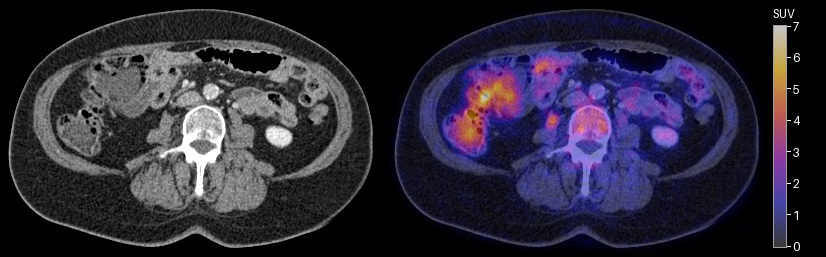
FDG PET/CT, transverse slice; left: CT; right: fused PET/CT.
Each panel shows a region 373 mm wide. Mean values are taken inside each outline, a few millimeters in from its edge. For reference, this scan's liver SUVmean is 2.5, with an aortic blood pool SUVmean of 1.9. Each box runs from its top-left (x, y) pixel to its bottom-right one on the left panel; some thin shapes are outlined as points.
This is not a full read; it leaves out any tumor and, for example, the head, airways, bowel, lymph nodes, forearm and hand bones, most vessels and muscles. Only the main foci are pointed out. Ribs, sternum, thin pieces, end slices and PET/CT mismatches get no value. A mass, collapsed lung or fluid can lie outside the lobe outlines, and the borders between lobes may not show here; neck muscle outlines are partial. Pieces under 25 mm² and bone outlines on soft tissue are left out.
The slice passes through the abdomen.
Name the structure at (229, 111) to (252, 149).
Left psoas, SUVmean about 1.2.
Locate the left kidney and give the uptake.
At (266, 127) to (292, 146); SUVmean about 2.3, similar to the liver.
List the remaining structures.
Inferior vena cava: (177, 91) to (199, 106); SUVmean about 1.8, below the liver
Left deep back muscles: (206, 162) to (262, 210); SUVmean about 1.0
Vertebra: outline (200, 105) (215, 108) (221, 114) (224, 135) (219, 143) (196, 138) (187, 144) (202, 156) (218, 148) (215, 160) (204, 165) (199, 195) (196, 194) (196, 161) (193, 158) (188, 160) (184, 150) (171, 150) (162, 157) (162, 154) (183, 143) (185, 116); SUVmean about 3.0
Right psoas: (149, 114) to (173, 144); SUVmean about 1.5 outside the focus
Right deep back muscles: (134, 161) to (193, 207); SUVmean about 0.8
Aorta: (203, 84) to (218, 98)
Focal uptake in the right psoas, at (163, 117) to (168, 123): peak SUV 4.7 in this picture.
Further areas of uptake in the abdomen or pelvis: (73, 80) to (128, 141) and (150, 63) to (159, 71); brightest of these: peak over SUV 7, where the scale ends.